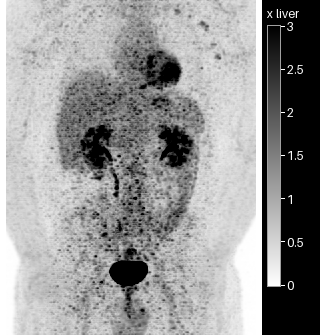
FDG PET maximum intensity projection (MIP), anterior view, from the shoulders to the upper thighs; darker means more uptake.
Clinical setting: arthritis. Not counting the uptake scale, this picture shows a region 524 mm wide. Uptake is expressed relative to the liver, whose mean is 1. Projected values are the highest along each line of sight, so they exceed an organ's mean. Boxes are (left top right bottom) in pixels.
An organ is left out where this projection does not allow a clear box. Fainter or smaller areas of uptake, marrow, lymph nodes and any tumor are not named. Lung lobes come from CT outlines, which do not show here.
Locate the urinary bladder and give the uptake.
At (107 247 149 291); peak above 3 times the liver's mean, the top of the scale.
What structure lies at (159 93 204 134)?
Spleen, projected value about 1.5 x the liver's mean.
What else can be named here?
Heart: (111 39 183 99); peak above 3 times the liver's mean, the top of the scale
Left kidney: (150 116 197 173); peak above 3 times the liver's mean, the top of the scale
Right kidney: (73 117 116 176); peak above 3 times the liver's mean, the top of the scale
Focal uptake in the lower chest or upper abdomen, left of the midline, at (138 84 147 89): peak above 3 times the liver's mean, the top of the scale. A focus of increased uptake lies in the region below the hip bones, near the midline, at (123 306 131 318); peak uptake 2.9 times the liver's mean. A focus of increased uptake lies over the spine, at (127 169 139 179); peak uptake 2.8 times the liver's mean. A focus of increased uptake lies in the lower neck or upper chest, left of the midline, at (173 8 181 14); peak uptake 2.1 times the liver's mean. Focal uptake at the level of the chest, 14 cm left of the midline, at (198 20 209 31): peak uptake 2.1 times the liver's mean.
Further increased uptake at (125 287 133 301), (93 173 103 180), (100 231 108 238), (131 247 136 255) and (125 253 134 260) (highest among them: peak above 3 times the liver's mean, the top of the scale) lies outside the named organs, though on this projection it may overlap them. There is also increased uptake at (112 172 119 197) on this projection (peak above 3 times the liver's mean, the top of the scale).